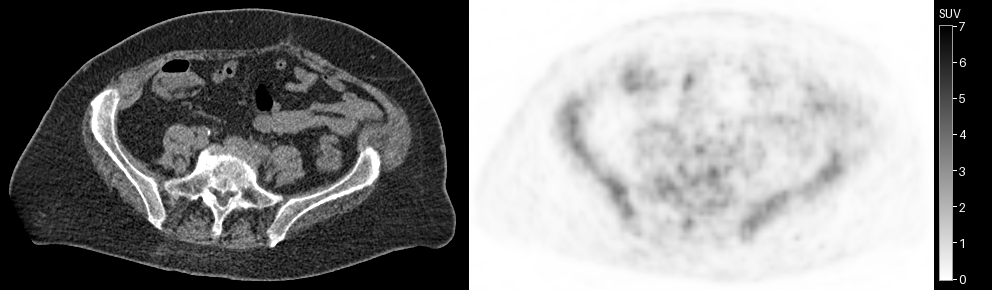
FDG PET/CT, axial slice; left: CT; right: PET, darker meaning more uptake.
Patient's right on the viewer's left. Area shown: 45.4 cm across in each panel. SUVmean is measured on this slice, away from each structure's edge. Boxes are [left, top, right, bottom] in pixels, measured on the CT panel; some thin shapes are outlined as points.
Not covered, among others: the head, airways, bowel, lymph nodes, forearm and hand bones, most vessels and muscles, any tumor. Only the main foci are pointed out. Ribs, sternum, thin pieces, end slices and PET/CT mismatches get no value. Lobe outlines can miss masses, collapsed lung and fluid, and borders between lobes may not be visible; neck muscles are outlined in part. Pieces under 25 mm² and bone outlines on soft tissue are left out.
Pelvis.
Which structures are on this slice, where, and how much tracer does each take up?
Outlined structures:
- Left iliac artery: [251, 142, 269, 157]
- Right iliac artery: [197, 127, 209, 137]
- Left iliac vein: [227, 136, 261, 166]; SUVmean 1.5
- Right iliac vein: [194, 136, 207, 149]
- Left deep back muscles: [225, 218, 263, 249]; SUVmean 0.9
- Right deep back muscles: [171, 207, 212, 241]; SUVmean 1.0
- Left gluteus medius: [293, 190, 367, 232]; SUVmean 0.7
- Right gluteus medius: outline 85,136 96,142 135,188 143,201 141,212 100,177 85,147; SUVmean 0.8
- Left psoas: [267, 147, 301, 181]; SUVmean 1.1
- Left iliacus: [297, 182, 333, 194]
- Right psoas: [165, 125, 193, 164]; SUVmean 1.3
- Right iliacus: [131, 158, 153, 173]
- Left ilium: outline 365,145 372,145 380,156 375,180 343,197 311,207 289,225 280,241 270,246 267,231 282,205 290,199 315,195 340,182 351,172; SUVmean 2.3
- Right ilium: outline 107,88 118,88 119,94 113,116 116,143 127,160 155,182 166,215 161,229 148,220 147,205 139,191 91,130 91,102; SUVmean 2.5
- Sacrum: [165, 153, 243, 218]; SUVmean 1.9